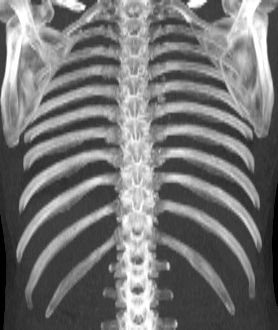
Thick-slab coronal CT projection of the posterior ribs.
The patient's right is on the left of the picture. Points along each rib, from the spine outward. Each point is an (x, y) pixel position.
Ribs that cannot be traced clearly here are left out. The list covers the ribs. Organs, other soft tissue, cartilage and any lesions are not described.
Right 1st rib: (105, 5) (85, 14)
Left 1st rib: (163, 4) (184, 7)
Right 2nd rib: (105, 16)
Left 2nd rib: (163, 15) (203, 23)
Right 3rd rib: (105, 31) (84, 35)
Left 3rd rib: (163, 30) (184, 30)
Right 4th rib: (105, 51) (84, 54) (64, 63)
Left 4th rib: (163, 46) (184, 48) (204, 54)
Right 5th rib: (105, 70) (84, 73) (63, 80)
Left 5th rib: (163, 66) (184, 67) (205, 70)
Right 6th rib: (104, 89) (83, 93) (62, 100)
Left 6th rib: (162, 88) (183, 85) (204, 91)
Right 7th rib: (104, 110) (83, 113) (63, 120)
Left 7th rib: (162, 109) (183, 106) (204, 112)
Right 8th rib: (105, 133) (84, 135) (64, 142)
Left 8th rib: (163, 132) (184, 130) (206, 135)
Right 9th rib: (107, 154) (86, 158) (65, 167)
Left 9th rib: (165, 153) (186, 154) (207, 161)
Right 10th rib: (107, 178) (86, 185) (66, 199)
Left 10th rib: (165, 176) (186, 180) (207, 190)
Right 11th rib: (107, 209) (86, 221) (65, 236)
Left 11th rib: (165, 205) (186, 210) (207, 222)
Right 12th rib: (107, 245) (86, 264) (66, 283)
Left 12th rib: (165, 238) (186, 251) (207, 270)